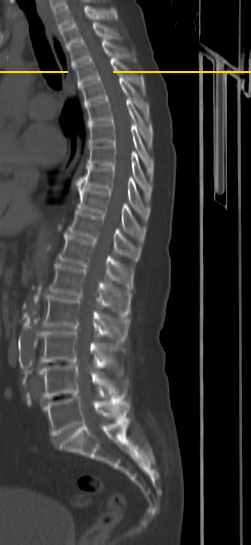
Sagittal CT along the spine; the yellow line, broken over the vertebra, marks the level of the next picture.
The slice is at T4.
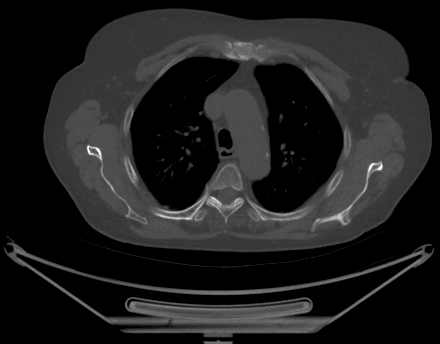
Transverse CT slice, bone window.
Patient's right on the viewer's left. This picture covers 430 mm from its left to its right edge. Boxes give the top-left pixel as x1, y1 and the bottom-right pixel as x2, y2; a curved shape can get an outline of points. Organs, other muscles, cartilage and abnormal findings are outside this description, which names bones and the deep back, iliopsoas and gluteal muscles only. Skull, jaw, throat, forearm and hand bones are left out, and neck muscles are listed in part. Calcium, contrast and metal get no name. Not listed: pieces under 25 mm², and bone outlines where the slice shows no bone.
T4 vertebra at x1=212 y1=163 x2=242 y2=190 and x1=208 y1=199 x2=243 y2=219. The part of T5 is at x1=195 y1=211 x2=204 y2=220 and x1=249 y1=212 x2=256 y2=218. The left 2nd rib is at x1=307 y1=71 x2=332 y2=106. Left 3rd rib at x1=343 y1=131 x2=349 y2=158. The left 4th rib is at x1=323 y1=172 x2=341 y2=198. Left 5th rib: outline 246,197 269,212 279,214 303,210 305,212 296,218 286,220 262,219. Right 2nd rib: x1=156 y1=56 x2=183 y2=79. Right 3rd rib: x1=124 y1=108 x2=132 y2=136. Right 4th rib at x1=125 y1=159 x2=137 y2=187. Right 5th rib: outline 208,187 210,192 206,201 192,218 173,219 156,213 184,210 195,204. Sternum: x1=226 y1=42 x2=262 y2=60. Left scapula: outline 373,162 381,162 382,168 370,174 364,192 351,208 350,221 343,224 338,220 329,220 312,228 317,218 344,209 356,198 364,187 367,168. Right scapula at outline 88,145 96,146 100,149 102,154 103,174 117,194 125,200 135,212 145,217 145,222 126,215 128,210 126,204 114,193 103,178 100,171 101,163 95,156 87,152 86,147. The left deep back muscles are at x1=231 y1=211 x2=261 y2=230. Right deep back muscles at x1=195 y1=210 x2=221 y2=230.